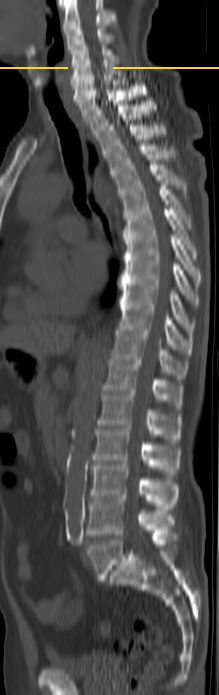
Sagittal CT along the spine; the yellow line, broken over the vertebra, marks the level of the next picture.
The line crosses the C5 vertebral body.
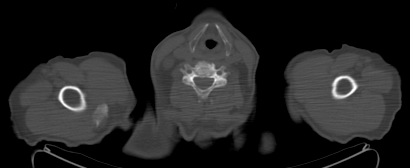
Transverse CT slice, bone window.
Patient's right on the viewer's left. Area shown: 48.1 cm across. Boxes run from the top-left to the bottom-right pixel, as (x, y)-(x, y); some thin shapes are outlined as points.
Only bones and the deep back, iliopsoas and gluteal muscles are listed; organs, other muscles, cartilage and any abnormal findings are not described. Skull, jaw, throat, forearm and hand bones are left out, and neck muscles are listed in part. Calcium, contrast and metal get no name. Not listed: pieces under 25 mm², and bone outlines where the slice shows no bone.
| Structure | Location |
|---|---|
| C5 vertebra | (180, 62)-(227, 98) |
| left humerus | (332, 74)-(358, 99) |
| right humerus | (58, 85)-(85, 111) |
| right scapula | (95, 105)-(106, 123) |